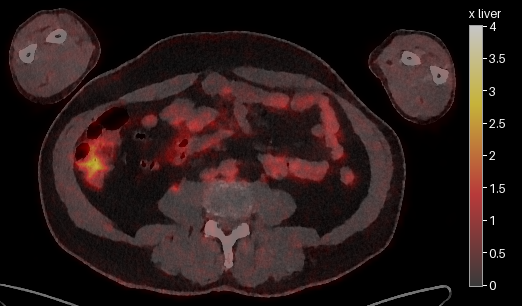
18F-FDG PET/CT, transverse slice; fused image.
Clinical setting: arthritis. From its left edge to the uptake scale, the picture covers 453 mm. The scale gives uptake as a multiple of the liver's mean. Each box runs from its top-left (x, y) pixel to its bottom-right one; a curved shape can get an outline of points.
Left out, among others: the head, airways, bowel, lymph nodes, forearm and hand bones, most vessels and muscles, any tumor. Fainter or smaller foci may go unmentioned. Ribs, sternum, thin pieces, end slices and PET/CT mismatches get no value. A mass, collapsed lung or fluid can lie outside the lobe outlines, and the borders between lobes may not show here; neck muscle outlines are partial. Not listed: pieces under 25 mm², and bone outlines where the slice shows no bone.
The slice passes through the abdomen.
[{"structure": "aorta", "location": "(219, 159) to (236, 177)", "uptake": "mean uptake 0.7 times the liver's"}, {"structure": "inferior vena cava", "location": "(200, 169) to (216, 178)"}, {"structure": "left deep back muscles", "location": "(236, 233) to (300, 282)", "uptake": "mean uptake 0.2 times the liver's"}, {"structure": "right deep back muscles", "location": "(155, 234) to (221, 279)", "uptake": "mean uptake 0.2 times the liver's"}, {"structure": "left psoas", "location": "(255, 183) to (292, 222)", "uptake": "mean uptake 0.2 times the liver's"}, {"structure": "right psoas", "location": "(162, 182) to (203, 221)", "uptake": "mean uptake 0.2 times the liver's"}, {"structure": "vertebrae (parts of two levels)", "location": "(203, 221) to (215, 232) and (242, 222) to (250, 234) and outline (212, 225) (215, 225) (225, 238) (230, 238) (232, 231) (239, 227) (247, 233) (230, 247) (233, 255) (231, 266) (225, 264) (222, 242) (206, 234)"}]
Further areas of uptake in the abdomen or pelvis: (83, 156) to (102, 172); peak uptake 2.8 times the liver's mean.